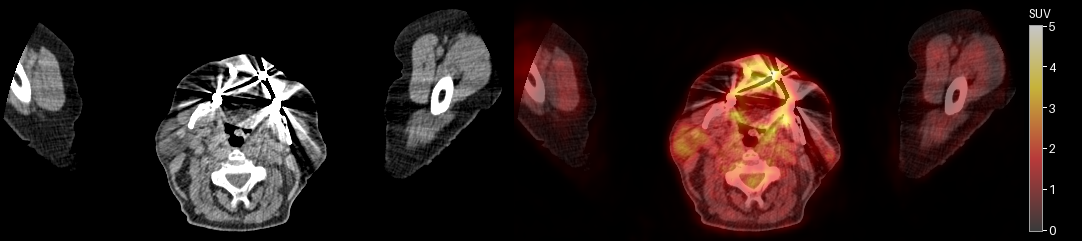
FDG PET/CT, axial view; CT on the left, PET fused with CT on the right.
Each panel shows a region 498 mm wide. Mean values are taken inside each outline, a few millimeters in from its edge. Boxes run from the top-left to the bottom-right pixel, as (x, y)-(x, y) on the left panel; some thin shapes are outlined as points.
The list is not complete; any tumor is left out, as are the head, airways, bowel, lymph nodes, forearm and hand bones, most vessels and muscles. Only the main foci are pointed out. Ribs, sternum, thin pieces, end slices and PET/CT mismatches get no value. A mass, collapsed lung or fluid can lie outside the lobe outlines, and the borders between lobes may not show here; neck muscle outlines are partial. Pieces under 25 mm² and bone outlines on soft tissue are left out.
Level of the upper cervical spine.
Structures:
- Left humerus: (431, 75)-(452, 115); SUVmean 0.9
- Right humerus: (11, 65)-(30, 102); SUVmean 1.0
- Cervical vertebrae (parts of two levels): (229, 150)-(243, 160) and (212, 161)-(265, 206); SUVmean 2.0
Focal uptake at the level of the upper neck, over 4 cm in front of the spine, at (239, 70)-(263, 85): peak SUV 4.6 in this picture.